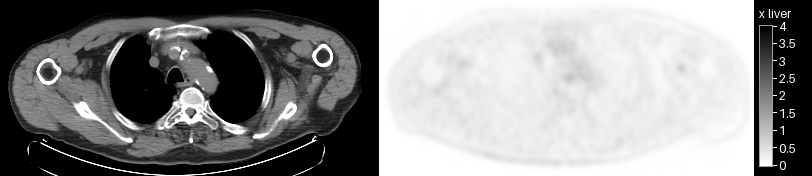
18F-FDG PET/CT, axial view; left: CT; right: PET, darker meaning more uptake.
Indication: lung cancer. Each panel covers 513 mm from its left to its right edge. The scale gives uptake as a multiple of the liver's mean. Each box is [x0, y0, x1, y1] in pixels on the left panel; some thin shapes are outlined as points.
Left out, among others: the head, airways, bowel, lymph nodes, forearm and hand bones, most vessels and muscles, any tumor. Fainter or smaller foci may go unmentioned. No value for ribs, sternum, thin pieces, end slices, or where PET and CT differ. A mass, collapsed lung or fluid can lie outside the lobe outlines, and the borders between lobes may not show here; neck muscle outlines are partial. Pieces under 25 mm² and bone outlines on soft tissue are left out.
Thoracic level.
[{"structure": "left lower lobe", "location": "[211, 104, 254, 123]"}, {"structure": "left upper lobe", "location": "[198, 33, 263, 111]", "uptake": "mean uptake 0.2 times the liver's"}, {"structure": "right upper lobe", "location": "[110, 37, 174, 123]", "uptake": "mean uptake 0.2 times the liver's"}, {"structure": "aorta", "location": "[183, 58, 218, 92]", "uptake": "mean uptake 0.7 times the liver's"}, {"structure": "left deep back muscles", "location": "[194, 124, 217, 143]", "uptake": "mean uptake 0.3 times the liver's"}, {"structure": "right deep back muscles", "location": "[160, 124, 186, 143]", "uptake": "mean uptake 0.3 times the liver's"}, {"structure": "left humerus", "location": "[313, 44, 332, 66]", "uptake": "mean uptake 0.3 times the liver's"}, {"structure": "right humerus", "location": "[37, 58, 60, 84]", "uptake": "mean uptake 0.2 times the liver's"}, {"structure": "left scapula", "location": "outline 290,101 295,104 295,110 292,115 279,120 264,136 254,137 255,134 268,130"}, {"structure": "right scapula", "location": "outline 80,102 84,102 108,126 131,140 129,142 123,140 103,123 82,116 74,104", "uptake": "mean uptake 0.3 times the liver's"}, {"structure": "sternum", "location": "[158, 24, 204, 37]"}, {"structure": "vertebrae (parts of two levels)", "location": "[178, 87, 202, 103] and outline 201,98 202,110 215,122 215,128 211,128 200,120 192,123 182,120 170,127 166,126 166,123 180,111 184,103 199,103"}, {"structure": "right ribs", "location": "[106, 40, 122, 66] and [163, 102, 178, 121] and [115, 112, 138, 129]"}, {"structure": "left ribs", "location": "[234, 32, 254, 50] and [262, 80, 269, 107] and outline 206,102 219,118 230,124 242,127 243,131 235,133 225,129 217,119 206,112 204,109"}]